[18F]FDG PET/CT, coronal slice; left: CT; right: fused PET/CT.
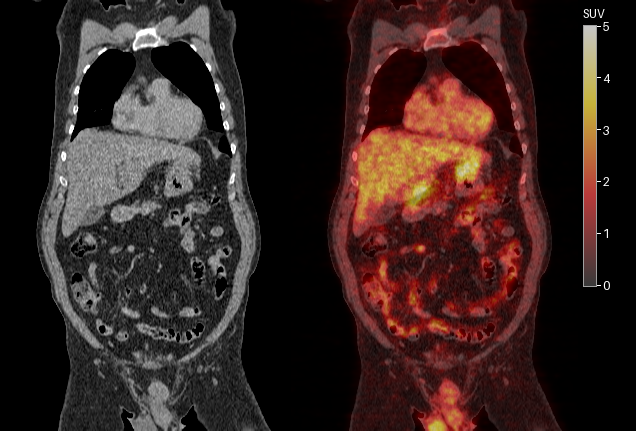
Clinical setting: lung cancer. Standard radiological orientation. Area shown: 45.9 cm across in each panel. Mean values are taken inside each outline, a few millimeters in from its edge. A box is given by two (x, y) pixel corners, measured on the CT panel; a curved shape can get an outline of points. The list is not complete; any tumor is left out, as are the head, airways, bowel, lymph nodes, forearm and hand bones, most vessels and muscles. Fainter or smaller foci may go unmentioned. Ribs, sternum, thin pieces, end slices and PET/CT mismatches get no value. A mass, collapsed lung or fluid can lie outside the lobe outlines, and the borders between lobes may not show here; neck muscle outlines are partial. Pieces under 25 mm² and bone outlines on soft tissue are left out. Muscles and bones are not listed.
The plane lies in the front part of the trunk.
[{"structure": "gallbladder", "location": "(80, 204)-(104, 226)", "uptake": "SUVmean about 0.9"}, {"structure": "liver", "location": "(62, 129)-(198, 237)", "uptake": "SUVmean about 2.6 away from the focus"}, {"structure": "left lower lobe", "location": "(219, 139)-(231, 155)"}, {"structure": "right lower lobe", "location": "(72, 131)-(78, 138)"}, {"structure": "right middle lobe", "location": "(73, 90)-(120, 132)", "uptake": "SUVmean about 0.6"}, {"structure": "left upper lobe", "location": "(152, 43)-(222, 132)", "uptake": "SUVmean about 0.5"}, {"structure": "right upper lobe", "location": "(79, 51)-(134, 93)", "uptake": "SUVmean about 0.4"}, {"structure": "pancreas", "location": "(136, 201)-(160, 215)", "uptake": "SUVmean about 1.3"}, {"structure": "stomach", "location": "(163, 159)-(194, 196) and (112, 204)-(135, 220)", "uptake": "SUVmean about 2.3; in or next to it: peak SUV 4.6 in this picture"}, {"structure": "myocardium", "location": "(156, 96)-(202, 140)", "uptake": "SUVmean about 1.9"}, {"structure": "right atrium", "location": "(112, 88)-(139, 130)", "uptake": "SUVmean about 2.2"}, {"structure": "left ventricle", "location": "(168, 101)-(196, 134)", "uptake": "SUVmean about 2.6"}, {"structure": "right ventricle", "location": "(132, 82)-(170, 138)", "uptake": "SUVmean about 2.2"}, {"structure": "portal and splenic vein", "location": "(117, 161)-(120, 164)"}, {"structure": "pulmonary artery", "location": "(154, 79)-(168, 85)"}]
A focus of increased uptake lies at the edge of the liver, at (123, 187)-(134, 196); peak SUV 4.5 in this picture.